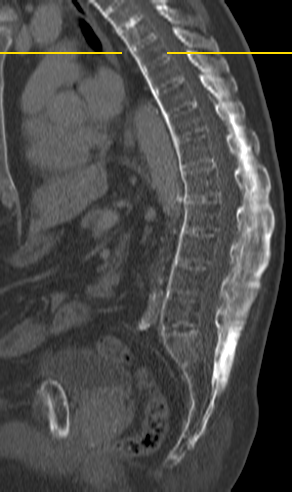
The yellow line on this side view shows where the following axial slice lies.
The line crosses the T8 vertebral body.
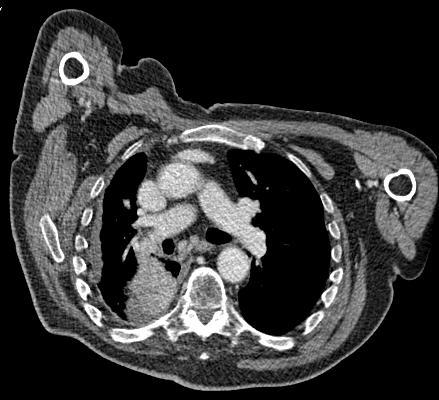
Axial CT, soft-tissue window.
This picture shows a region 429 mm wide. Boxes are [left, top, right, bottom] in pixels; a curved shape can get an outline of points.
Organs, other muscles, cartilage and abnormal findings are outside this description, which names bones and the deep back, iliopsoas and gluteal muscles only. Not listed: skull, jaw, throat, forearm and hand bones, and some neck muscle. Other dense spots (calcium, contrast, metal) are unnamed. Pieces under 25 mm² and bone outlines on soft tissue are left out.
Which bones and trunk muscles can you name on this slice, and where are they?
[{"structure": "T8 vertebra", "location": "[184, 268, 224, 307] and [201, 352, 206, 358]"}, {"structure": "part of T9", "location": "[167, 311, 238, 341]"}, {"structure": "sternum", "location": "[184, 128, 251, 145]"}, {"structure": "left humerus", "location": "[384, 169, 415, 200]"}, {"structure": "right humerus", "location": "[59, 52, 88, 85]"}, {"structure": "right scapula", "location": "[40, 216, 63, 261]"}, {"structure": "left deep back muscles", "location": "[210, 337, 250, 361]"}, {"structure": "right deep back muscles", "location": "[151, 336, 197, 358]"}, {"structure": "right ribs", "location": "[122, 142, 140, 159] and [91, 179, 103, 198] and [82, 209, 92, 225] and [76, 235, 86, 248] and [73, 257, 84, 273] and [78, 280, 89, 299] and [85, 305, 101, 325] and [113, 321, 161, 341]"}, {"structure": "left ribs", "location": "[288, 155, 309, 174] and [321, 194, 332, 211] and [328, 222, 340, 238] and [332, 248, 340, 261] and [330, 269, 341, 282] and [322, 286, 335, 307] and [304, 312, 321, 333] and outline 239,318 262,334 286,337 291,339 292,344 284,348 262,344 259,336 253,335 252,331 238,330 241,325"}]